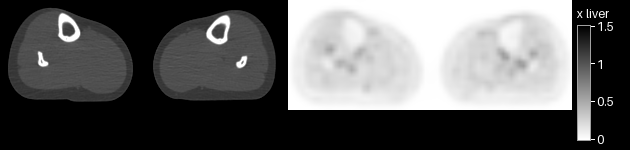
18F-FDG PET/CT, axial slice (bone window); left: CT; right: PET, darker meaning more uptake.
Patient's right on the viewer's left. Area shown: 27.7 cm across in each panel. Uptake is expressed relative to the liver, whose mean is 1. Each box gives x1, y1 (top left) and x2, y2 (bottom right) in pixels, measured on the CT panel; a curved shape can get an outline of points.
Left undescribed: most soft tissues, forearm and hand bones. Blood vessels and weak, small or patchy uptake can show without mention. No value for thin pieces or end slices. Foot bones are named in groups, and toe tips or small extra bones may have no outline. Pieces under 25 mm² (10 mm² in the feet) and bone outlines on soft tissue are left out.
The slice passes through the lower legs.
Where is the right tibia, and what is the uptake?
At x1=57 y1=12 x2=80 y2=43; about 0.1 x liver.
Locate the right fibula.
At x1=37 y1=51 x2=48 y2=67.
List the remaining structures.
Left fibula: x1=236 y1=55 x2=247 y2=68
Left tibia: x1=206 y1=14 x2=230 y2=45; about 0.1 x liver